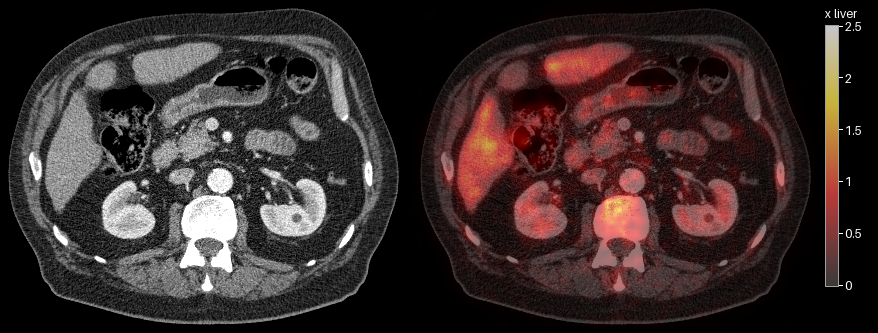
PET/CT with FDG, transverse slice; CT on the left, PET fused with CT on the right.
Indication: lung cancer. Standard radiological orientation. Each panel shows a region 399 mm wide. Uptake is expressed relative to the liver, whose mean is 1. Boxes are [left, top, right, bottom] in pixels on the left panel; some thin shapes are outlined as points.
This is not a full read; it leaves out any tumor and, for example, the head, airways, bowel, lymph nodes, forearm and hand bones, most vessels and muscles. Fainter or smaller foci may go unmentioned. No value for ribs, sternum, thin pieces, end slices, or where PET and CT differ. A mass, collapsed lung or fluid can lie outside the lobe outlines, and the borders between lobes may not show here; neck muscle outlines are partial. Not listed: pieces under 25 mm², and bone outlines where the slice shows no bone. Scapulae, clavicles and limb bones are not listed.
Abdomen.
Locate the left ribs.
At [365, 162, 372, 185] and [339, 226, 353, 246] and [308, 261, 315, 265].
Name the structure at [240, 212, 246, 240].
Left psoas.
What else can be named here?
Left deep back muscles: [216, 263, 289, 297]; mean uptake 0.2 times the liver's
Right kidney: [102, 181, 155, 238]; mean uptake 0.6 times the liver's
Aorta: [207, 169, 232, 192]; mean uptake 0.5 times the liver's
Stomach: [162, 65, 270, 123]; mean uptake 0.4 times the liver's
Pancreas: [179, 119, 215, 158]; mean uptake 0.5 times the liver's
Inferior vena cava: [170, 169, 193, 183]; mean uptake 0.5 times the liver's
Right ribs: [30, 153, 41, 178] and [54, 226, 66, 245] and [96, 256, 104, 262]
Liver: [45, 91, 101, 211] and [132, 42, 220, 85] and [85, 60, 116, 89]; mean uptake on this slice 0.9 times the whole liver's mean
Vertebrae (parts of two levels): [180, 195, 236, 268] and [219, 246, 232, 271] and [190, 253, 203, 265] and [211, 255, 223, 266] and [202, 276, 212, 289]
Left kidney: [260, 179, 326, 235]; mean uptake 0.6 times the liver's
Right psoas: [168, 209, 178, 241]
Right deep back muscles: [122, 258, 198, 295]; mean uptake 0.2 times the liver's